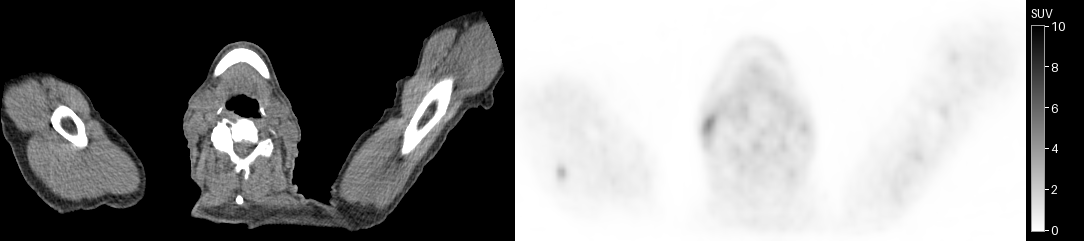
FDG PET/CT, axial slice; CT on the left, PET in inverted gray scale on the right.
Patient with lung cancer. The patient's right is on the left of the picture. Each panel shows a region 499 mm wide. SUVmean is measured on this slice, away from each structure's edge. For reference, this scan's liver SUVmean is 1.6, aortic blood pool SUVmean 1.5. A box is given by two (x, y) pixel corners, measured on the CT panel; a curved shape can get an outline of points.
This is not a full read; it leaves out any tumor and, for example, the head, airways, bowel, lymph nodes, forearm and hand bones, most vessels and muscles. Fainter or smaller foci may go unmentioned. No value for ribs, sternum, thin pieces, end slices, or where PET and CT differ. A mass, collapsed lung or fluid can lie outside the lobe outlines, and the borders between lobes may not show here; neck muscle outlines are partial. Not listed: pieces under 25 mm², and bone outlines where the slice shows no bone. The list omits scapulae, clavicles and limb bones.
Level of the middle cervical spine.
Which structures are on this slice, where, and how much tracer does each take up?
Cervical vertebrae (parts of two levels): (212, 118)-(228, 134) and (232, 120)-(257, 139) and outline (223, 131) (228, 131) (233, 153) (243, 160) (268, 138) (273, 148) (270, 154) (258, 153) (248, 163) (246, 177) (243, 168) (235, 170) (237, 165) (228, 151) (215, 147) (212, 135); SUVmean 1.5
There is a focus of increased uptake at the level of the middle of the neck, far right of the midline (peak SUV 4.5 in this picture), at (188, 114)-(201, 136).